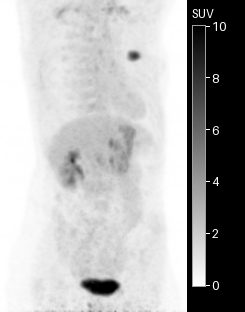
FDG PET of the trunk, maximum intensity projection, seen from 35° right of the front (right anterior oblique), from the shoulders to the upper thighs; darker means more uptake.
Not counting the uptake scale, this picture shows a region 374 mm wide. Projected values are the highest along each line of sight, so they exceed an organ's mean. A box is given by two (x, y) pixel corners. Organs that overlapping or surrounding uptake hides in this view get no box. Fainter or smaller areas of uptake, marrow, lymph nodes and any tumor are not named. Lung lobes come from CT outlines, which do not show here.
From top to bottom:
Left kidney: (103, 136)-(134, 185); peak SUV 5.4 in this picture
Right kidney: (53, 148)-(89, 197); peak SUV 8.0 in this picture
Urinary bladder: (79, 275)-(122, 297); peak above SUV 10, the top of the scale
There is a focus of increased uptake in the left lung field, in or next to the left upper lobe (peak SUV 7.8 in this picture), at (126, 50)-(142, 62). Focal uptake in the lower neck, left of the midline, at (106, 6)-(114, 14): peak SUV 3.9 in this picture. There is a focus of increased uptake in the lower neck or upper chest, right of the midline (peak SUV 3.5 in this picture), at (57, 7)-(66, 14). A focus of increased uptake lies in the lower neck, left of the midline, at (118, 5)-(128, 14); peak SUV 3.4 in this picture.